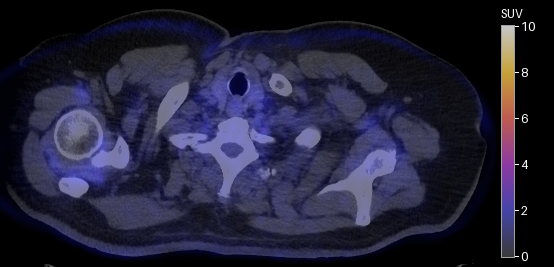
[18F]FDG PET/CT, axial slice; PET fused with CT.
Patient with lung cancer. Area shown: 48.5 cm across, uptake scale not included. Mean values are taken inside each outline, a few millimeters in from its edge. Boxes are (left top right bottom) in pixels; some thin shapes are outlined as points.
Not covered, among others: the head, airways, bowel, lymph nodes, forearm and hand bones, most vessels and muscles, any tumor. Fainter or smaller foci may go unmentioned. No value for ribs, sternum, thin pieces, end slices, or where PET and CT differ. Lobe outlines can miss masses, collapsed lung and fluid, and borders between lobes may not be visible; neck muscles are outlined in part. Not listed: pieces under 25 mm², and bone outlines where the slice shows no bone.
Level of the thoracic inlet.
Structures:
Left thyroid lobe: (246 80 263 104)
Right thyroid lobe: (211 77 225 107); SUVmean 1.6
Left deep back muscles: (234 168 265 205); SUVmean 0.9
Right deep back muscles: (191 158 221 194); SUVmean 0.9
Left clavicle: (270 74 291 95); SUVmean 0.6
Right clavicle: (154 84 186 135); SUVmean 0.6
Right humerus: (54 109 102 161); SUVmean 0.6
Left scapula: outline 377,148 394,151 396,160 390,172 373,179 369,221 360,224 356,221 355,196 346,189 326,189 359,166 368,153; SUVmean 1.0
Right scapula: (86 137 128 168) and (59 177 87 196); SUVmean 1.2
Vertebrae (parts of two levels): (218 118 247 130) and outline 218,134 246,134 258,153 235,174 226,196 220,194 224,177 217,159 210,152 197,152 191,147 196,142 208,142; SUVmean 1.2
Right rib: (170 133 208 146)
Left rib: (294 128 319 147) and (251 131 273 142)